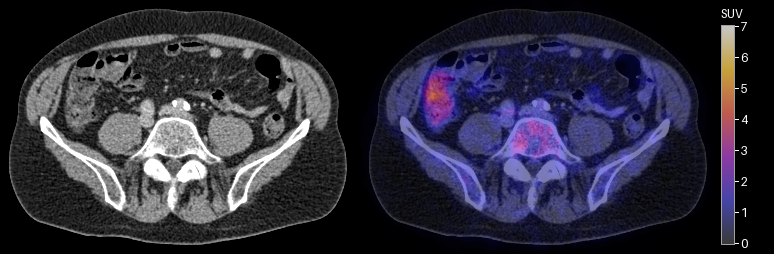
FDG PET/CT, axial slice; left: CT; right: fused PET/CT.
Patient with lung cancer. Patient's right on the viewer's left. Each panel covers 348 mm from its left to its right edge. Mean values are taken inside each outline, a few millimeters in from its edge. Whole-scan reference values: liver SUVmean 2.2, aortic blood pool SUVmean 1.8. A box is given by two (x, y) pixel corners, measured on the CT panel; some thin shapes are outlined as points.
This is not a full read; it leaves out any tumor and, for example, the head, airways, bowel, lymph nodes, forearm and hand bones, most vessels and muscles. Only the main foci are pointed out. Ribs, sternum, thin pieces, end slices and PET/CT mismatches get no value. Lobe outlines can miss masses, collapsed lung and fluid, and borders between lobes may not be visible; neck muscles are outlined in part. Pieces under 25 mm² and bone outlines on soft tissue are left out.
Level of the iliac crests.
Structures:
- Left common iliac artery: (173, 99)-(191, 110)
- Right iliac artery: (141, 100)-(154, 113)
- Left common iliac vein: (161, 105)-(192, 121)
- Right common iliac vein: (139, 113)-(152, 127)
- Left deep back muscles: (181, 185)-(223, 221); SUVmean 0.6
- Right deep back muscles: (129, 176)-(166, 220); SUVmean 0.7
- Left gluteus medius: outline (296, 142) (300, 142) (301, 149) (294, 161) (265, 187) (253, 192) (252, 182) (256, 174); SUVmean 0.7
- Right gluteus medius: outline (44, 139) (52, 140) (86, 165) (97, 177) (100, 192) (92, 192) (80, 179) (70, 175) (45, 147); SUVmean 0.8
- Left psoas: (207, 116)-(249, 153); SUVmean 0.8
- Left iliacus: (244, 147)-(271, 163)
- Right psoas: (99, 114)-(141, 152); SUVmean 0.8
- Right iliacus: (64, 139)-(103, 158)
- Left ilium: outline (306, 119) (309, 119) (308, 132) (264, 164) (252, 176) (246, 200) (230, 210) (227, 194) (236, 173) (285, 144); SUVmean 1.2
- Right ilium: outline (42, 116) (65, 144) (114, 171) (124, 193) (121, 210) (105, 201) (104, 187) (91, 167) (42, 132) (39, 124); SUVmean 1.3
- Vertebra: (132, 117)-(220, 163) and (147, 162)-(169, 179) and (178, 164)-(198, 181); SUVmean 2.1